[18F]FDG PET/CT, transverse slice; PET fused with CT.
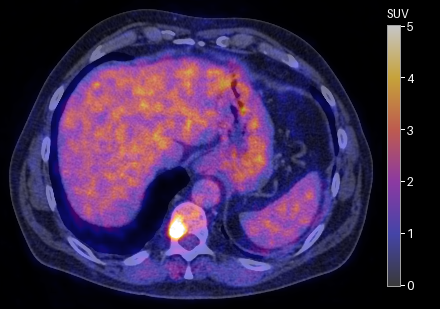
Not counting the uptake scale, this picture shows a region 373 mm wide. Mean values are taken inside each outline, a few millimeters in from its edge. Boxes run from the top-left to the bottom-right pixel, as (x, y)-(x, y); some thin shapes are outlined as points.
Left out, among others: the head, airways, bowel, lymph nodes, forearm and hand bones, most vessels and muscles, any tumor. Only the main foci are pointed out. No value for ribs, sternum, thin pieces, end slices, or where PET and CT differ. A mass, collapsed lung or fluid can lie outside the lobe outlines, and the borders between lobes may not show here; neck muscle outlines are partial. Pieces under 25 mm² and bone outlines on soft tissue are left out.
Lower chest and upper abdomen.
| Structure | Location | Uptake |
|---|---|---|
| liver | (56, 56)-(228, 226) | mean SUV 2.5 |
| lower lobe of the left lung | (321, 99)-(337, 147) | - |
| lower lobe of the right lung | outline (72, 84) (55, 122) (54, 155) (61, 194) (76, 222) (107, 232) (126, 230) (144, 214) (147, 193) (158, 179) (176, 170) (183, 170) (188, 178) (169, 199) (154, 234) (134, 252) (98, 251) (79, 238) (65, 224) (59, 212) (48, 159) (53, 115) | mean SUV 0.4 |
| middle lobe of the right lung | (101, 55)-(124, 60) and (73, 67)-(89, 83) | - |
| upper lobe of the left lung | (313, 90)-(323, 100) | - |
| spleen | (239, 171)-(321, 247) | mean SUV 2.1 |
| stomach with its contents | (207, 70)-(274, 192) | mean SUV 2.2; within 1 cm of its outline or inside it: SUV up to 4.3 here |
| aorta | (192, 179)-(218, 206) | mean SUV 1.8 |
| IVC | (152, 153)-(169, 167) | - |
| left paraspinal muscles | (195, 258)-(251, 283) | mean SUV 1.1 |
| right paraspinal muscles | (124, 258)-(183, 280) | mean SUV 1.4 |
| vertebrae (parts of two levels) | (162, 203)-(213, 260) and (185, 267)-(192, 278) | mean SUV 2.4 outside the focus |
| right ribs | (92, 47)-(103, 58) and (50, 87)-(63, 107) and (42, 136)-(49, 160) and (45, 185)-(54, 209) and (67, 236)-(101, 263) and (122, 251)-(148, 264) | - |
| left ribs | (287, 55)-(295, 66) and (321, 85)-(334, 104) and (338, 128)-(346, 147) and (332, 173)-(338, 195) and (296, 224)-(323, 254) and (242, 259)-(271, 269) | - |
There is a focus of increased uptake in the spine (peak above the display maximum of SUV 5), at (169, 217)-(185, 238).